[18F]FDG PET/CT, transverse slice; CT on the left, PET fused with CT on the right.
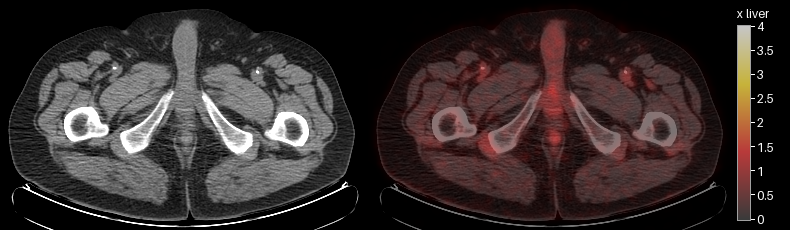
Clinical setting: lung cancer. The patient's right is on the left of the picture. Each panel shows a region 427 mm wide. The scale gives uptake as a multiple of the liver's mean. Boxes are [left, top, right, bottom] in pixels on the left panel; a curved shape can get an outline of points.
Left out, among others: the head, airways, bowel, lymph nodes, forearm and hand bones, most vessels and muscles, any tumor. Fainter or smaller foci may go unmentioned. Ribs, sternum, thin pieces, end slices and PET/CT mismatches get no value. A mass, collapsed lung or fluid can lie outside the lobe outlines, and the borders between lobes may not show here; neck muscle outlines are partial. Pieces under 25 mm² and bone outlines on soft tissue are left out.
Pelvic level.
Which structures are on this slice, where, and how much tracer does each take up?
On this slice:
Left gluteus maximus: [209, 157, 315, 201]; about 0.3 x liver
Right gluteus maximus: [57, 152, 165, 200]; about 0.3 x liver
Left ischiopubic ramus and ischium: outline 203,94 230,124 251,135 251,144 243,152 235,153 228,148 205,107; about 0.3 x liver
Right ischiopubic ramus and ischium: outline 169,92 172,94 167,107 148,136 147,144 138,151 128,152 122,144 121,133 141,123; about 0.3 x liver
Left femur: [267, 111, 308, 146]; about 0.2 x liver
Right femur: [64, 107, 107, 141]; about 0.4 x liver